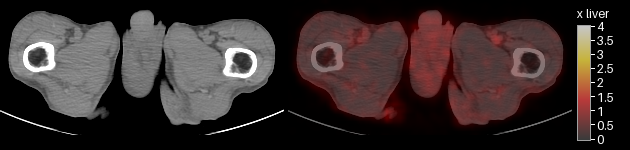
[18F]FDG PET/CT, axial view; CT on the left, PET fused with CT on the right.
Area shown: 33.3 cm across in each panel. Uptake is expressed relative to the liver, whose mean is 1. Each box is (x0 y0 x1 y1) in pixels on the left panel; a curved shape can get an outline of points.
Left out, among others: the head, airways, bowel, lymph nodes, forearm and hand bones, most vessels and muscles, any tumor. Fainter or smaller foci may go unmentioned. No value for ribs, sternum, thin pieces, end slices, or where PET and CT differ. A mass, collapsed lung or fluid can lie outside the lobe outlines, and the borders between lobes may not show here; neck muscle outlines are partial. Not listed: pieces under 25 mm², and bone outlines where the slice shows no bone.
Level of the upper thighs, below the pelvic bones.
On this slice:
Left gluteus maximus: (191 83 236 117); about 0.3 x liver
Right gluteus maximus: (41 78 90 114); about 0.3 x liver
Left femur: (223 47 256 77); about 0.2 x liver
Right femur: (23 42 55 72); about 0.3 x liver